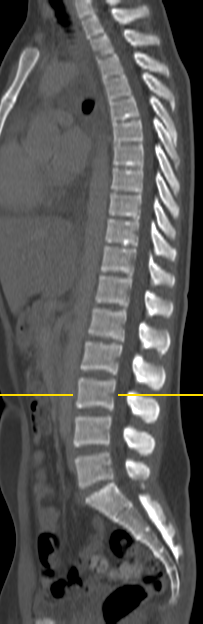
Sagittal CT along the spine; the yellow line, broken over the vertebra, marks the level of the next picture.
Level: L3.
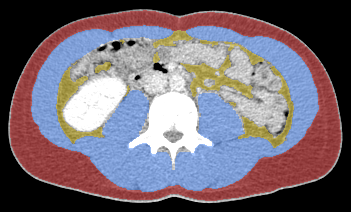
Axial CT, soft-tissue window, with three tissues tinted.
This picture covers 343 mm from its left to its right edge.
Cross-sectional areas at the third lumbar vertebra:
Red: subcutaneous fat, 145 cm²
Yellow: visceral fat, 36 cm²
Blue: skeletal muscle, 174 cm²